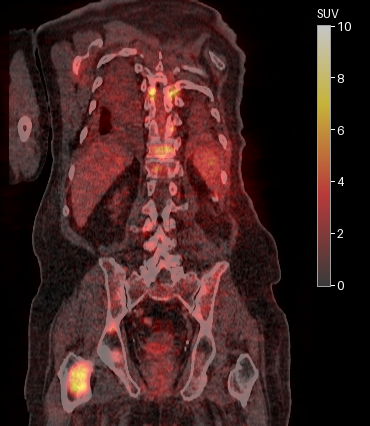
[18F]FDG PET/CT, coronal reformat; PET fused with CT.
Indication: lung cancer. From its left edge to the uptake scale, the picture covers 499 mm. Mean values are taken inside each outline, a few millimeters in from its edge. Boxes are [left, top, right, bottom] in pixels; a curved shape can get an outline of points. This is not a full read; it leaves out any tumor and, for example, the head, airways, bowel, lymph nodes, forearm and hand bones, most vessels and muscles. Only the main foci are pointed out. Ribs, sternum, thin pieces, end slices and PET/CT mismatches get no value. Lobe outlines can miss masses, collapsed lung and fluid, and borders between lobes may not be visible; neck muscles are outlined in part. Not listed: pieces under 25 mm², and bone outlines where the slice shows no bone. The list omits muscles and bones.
The plane lies in the back part of the trunk.
On this slice:
Urinary bladder: [141, 338, 155, 350] and [165, 340, 172, 348]; peak SUV 3.3 in this picture
Right kidney: [108, 186, 126, 213]
Liver: [70, 146, 132, 226]; SUVmean 2.2
Right lower lobe: [98, 113, 111, 128]
Spleen: [192, 148, 219, 192]; SUVmean 3.6
There is a focus of increased uptake in the right femur (peak SUV 7.3 in this picture), at [69, 364, 88, 395]. A focus of increased uptake lies in the chest, near the midline, next to the spine, at [146, 86, 157, 106]; peak SUV 6.7 in this picture. Focal uptake at the edge of the spine, at [165, 84, 180, 104]: peak SUV 6.1 in this picture. A focus of increased uptake lies in the spine, at [151, 145, 174, 159]; peak SUV 5.8 in this picture. A focus of increased uptake lies at the edge of the spine, at [152, 165, 162, 172]; peak SUV 5.3 in this picture. Focal uptake at the edge of the spine, at [169, 124, 174, 132]: peak SUV 5.1 in this picture. At the edge of a vertebra, degenerative change or muscle can take up FDG; infection, inflammation or a tumor can look the same.